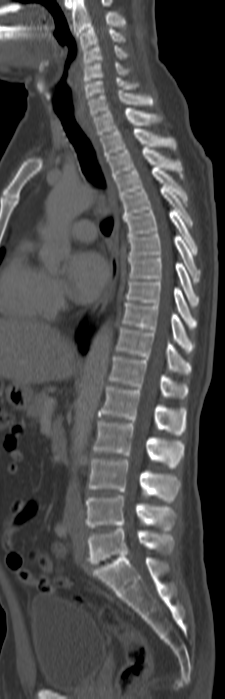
CT, side view through the middle of the spine, bone window.
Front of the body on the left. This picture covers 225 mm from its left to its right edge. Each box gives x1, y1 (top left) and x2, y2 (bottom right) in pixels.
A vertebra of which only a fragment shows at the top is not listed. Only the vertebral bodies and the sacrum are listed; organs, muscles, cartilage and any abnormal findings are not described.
C2 at x1=72 y1=0 x2=91 y2=35 (cut by the top edge). The C3 vertebra is at x1=79 y1=31 x2=97 y2=47. C4 at x1=84 y1=49 x2=100 y2=62. C5 at x1=84 y1=66 x2=101 y2=79. C6 at x1=86 y1=82 x2=103 y2=95. C7 at x1=89 y1=97 x2=108 y2=112. The T1 vertebra is at x1=95 y1=114 x2=113 y2=131. T2: x1=102 y1=134 x2=122 y2=152. T3 at x1=109 y1=153 x2=131 y2=173. The T4 vertebra is at x1=115 y1=174 x2=140 y2=193. T5 at x1=122 y1=192 x2=148 y2=213. The T6 vertebra is at x1=127 y1=214 x2=156 y2=233. T7 at x1=131 y1=237 x2=160 y2=257. The T8 vertebra is at x1=131 y1=261 x2=160 y2=278. The T9 vertebra is at x1=128 y1=282 x2=159 y2=302. T10 at x1=125 y1=306 x2=156 y2=326. T11: x1=117 y1=330 x2=153 y2=354. T12: x1=110 y1=357 x2=145 y2=384. L1: x1=102 y1=387 x2=139 y2=417. L2 at x1=96 y1=423 x2=132 y2=453. L3: x1=90 y1=459 x2=127 y2=488. The L4 vertebra is at x1=87 y1=498 x2=122 y2=525. L5 at x1=89 y1=529 x2=125 y2=562. Sacrum and coccyx at x1=93 y1=552 x2=190 y2=689.